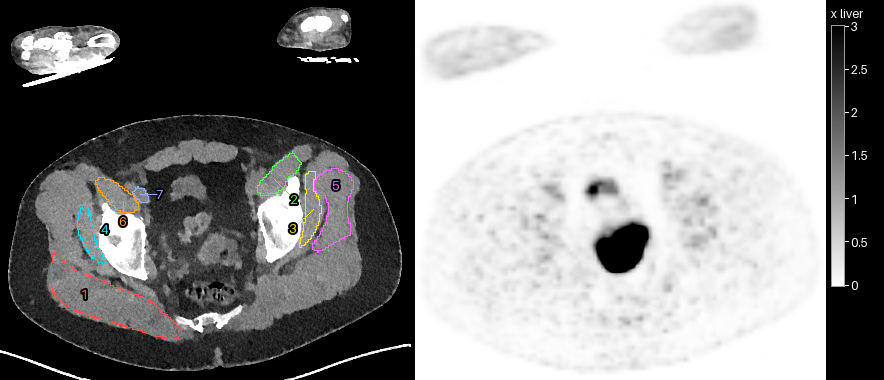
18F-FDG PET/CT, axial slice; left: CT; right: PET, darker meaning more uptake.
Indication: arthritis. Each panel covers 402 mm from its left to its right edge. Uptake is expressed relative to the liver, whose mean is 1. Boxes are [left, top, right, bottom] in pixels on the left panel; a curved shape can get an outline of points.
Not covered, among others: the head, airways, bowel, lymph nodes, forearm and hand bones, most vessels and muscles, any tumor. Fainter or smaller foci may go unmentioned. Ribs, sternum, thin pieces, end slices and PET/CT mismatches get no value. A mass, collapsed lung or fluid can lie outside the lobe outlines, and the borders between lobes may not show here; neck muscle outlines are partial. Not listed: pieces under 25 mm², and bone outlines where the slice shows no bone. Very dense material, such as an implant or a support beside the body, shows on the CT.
Pelvis.
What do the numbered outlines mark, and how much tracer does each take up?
1: right gluteus maximus, mean uptake 0.2 times the liver's
2: left iliopsoas, mean uptake 0.2 times the liver's
3: left gluteus minimus, mean uptake 0.2 times the liver's
4: right gluteus minimus, mean uptake 0.2 times the liver's
5: left gluteus medius, mean uptake 0.2 times the liver's
6: right iliopsoas, mean uptake 0.3 times the liver's
7: right external iliac or femoral vein
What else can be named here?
Urinary bladder: [170, 179, 205, 200] and [212, 233, 225, 244]; peak above 3 times the liver's mean, the top of the scale
Left external iliac artery: [254, 166, 265, 178]
Right external iliac or femoral artery: [125, 182, 134, 190]
Left external iliac or femoral vein: [245, 176, 259, 195]
Left gluteus maximus: [239, 236, 359, 329]; mean uptake 0.2 times the liver's
Right gluteus medius: [37, 188, 85, 267]; mean uptake 0.2 times the liver's
Left ilium and acetabulum: [258, 176, 303, 261]; mean uptake 0.6 times the liver's
Right ilium and acetabulum: [100, 204, 146, 280]; mean uptake 0.5 times the liver's
Sacrum: outline 238,307 242,308 240,312 230,317 222,327 207,323 202,325 202,332 189,324 176,321 176,318 191,321 207,313 222,316; mean uptake 0.5 times the liver's
On PET there is increased uptake at [173, 183, 186, 194] and [180, 222, 233, 272], in or next to the urinary bladder (brightest of these: peak above 3 times the liver's mean, the top of the scale). The bladder's uptake reaches beyond its CT outline.